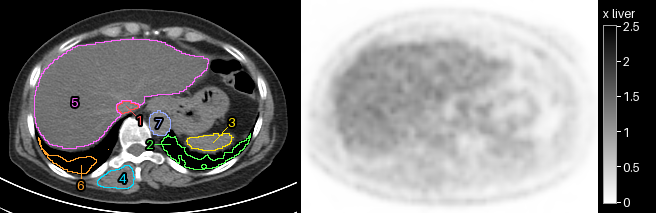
FDG PET/CT, axial view; left: CT; right: PET, darker meaning more uptake.
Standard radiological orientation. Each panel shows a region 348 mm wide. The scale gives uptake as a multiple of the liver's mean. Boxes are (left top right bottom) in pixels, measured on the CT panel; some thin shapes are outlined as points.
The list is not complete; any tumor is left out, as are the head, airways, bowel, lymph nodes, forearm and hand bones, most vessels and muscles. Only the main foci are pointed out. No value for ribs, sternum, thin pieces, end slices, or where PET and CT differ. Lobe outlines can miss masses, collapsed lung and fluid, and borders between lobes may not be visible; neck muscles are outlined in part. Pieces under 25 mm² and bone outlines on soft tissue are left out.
Level of the lung bases and upper abdomen.
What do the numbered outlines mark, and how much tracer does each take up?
1: inferior vena cava
2: left lower lobe
3: spleen, mean uptake 0.7 times the liver's
4: right deep back muscles, mean uptake 0.5 times the liver's
5: liver, mean uptake on this slice 1.0 times the whole liver's mean
6: right lower lobe
7: aorta, mean uptake 0.8 times the liver's
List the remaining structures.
Stomach: (168 87 229 135); mean uptake 0.6 times the liver's
Left deep back muscles: (142 163 180 183); mean uptake 0.4 times the liver's
Vertebrae (parts of two levels): (112 119 162 167) and (135 168 139 177); mean uptake 0.8 times the liver's
Right ribs: (59 38 77 51) and (30 67 39 86) and (28 115 34 137) and (92 161 110 176) and (48 164 73 178)
Left ribs: (226 46 244 60) and (258 78 265 98) and (253 119 261 137) and (167 158 185 172) and (204 159 235 175)